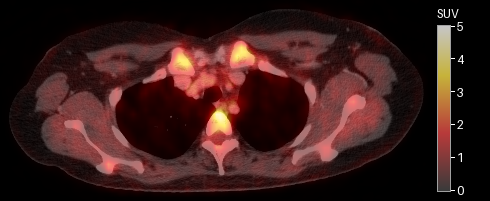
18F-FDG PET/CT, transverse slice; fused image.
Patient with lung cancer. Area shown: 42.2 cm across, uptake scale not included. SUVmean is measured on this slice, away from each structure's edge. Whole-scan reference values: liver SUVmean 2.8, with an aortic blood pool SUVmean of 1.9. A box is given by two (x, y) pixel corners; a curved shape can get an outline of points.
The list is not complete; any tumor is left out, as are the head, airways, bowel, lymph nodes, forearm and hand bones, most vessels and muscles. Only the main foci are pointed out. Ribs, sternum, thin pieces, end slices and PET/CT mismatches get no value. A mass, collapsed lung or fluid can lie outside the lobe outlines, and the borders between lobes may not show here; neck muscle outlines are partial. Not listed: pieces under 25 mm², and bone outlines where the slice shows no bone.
Chest.
Upper lobe of the left lung (228, 71)-(307, 150): mean SUV 0.4, well below the liver. Upper lobe of the right lung (117, 77)-(215, 157): mean SUV 0.5, well below the liver. Left paraspinal muscles (225, 150)-(250, 170): mean SUV 0.7. Right paraspinal muscles (188, 151)-(215, 170): mean SUV 0.5. The left clavicle is at (228, 44)-(256, 67), mean SUV 3.0. Right clavicle (166, 50)-(194, 74): mean SUV 3.0. Left scapula outline (355, 93) (363, 96) (365, 103) (348, 116) (334, 138) (332, 146) (337, 153) (329, 159) (322, 159) (313, 149) (294, 160) (296, 150) (319, 142) (337, 126) (344, 103): mean SUV 1.5. Right scapula outline (70, 119) (81, 121) (89, 139) (101, 150) (109, 155) (114, 152) (113, 157) (120, 155) (127, 160) (138, 160) (142, 164) (141, 170) (132, 165) (121, 165) (123, 163) (116, 163) (110, 172) (99, 170) (96, 167) (101, 160) (99, 153) (80, 131) (65, 125) (65, 121): mean SUV 1.5. The sternum is at (218, 50)-(224, 58) and (198, 56)-(205, 63). Vertebra (206, 111)-(231, 135) and outline (226, 141) (235, 141) (236, 146) (224, 154) (221, 161) (224, 172) (219, 173) (219, 164) (214, 154) (202, 144) (210, 142) (221, 147): mean SUV 3.3. The right ribs are at (143, 70)-(165, 81) and (109, 88)-(121, 104) and (112, 127)-(125, 144). The left ribs are at (259, 61)-(285, 75) and (305, 82)-(315, 103) and (293, 125)-(310, 146).